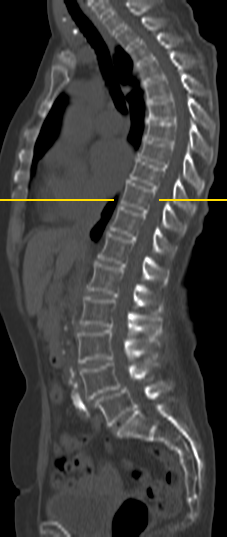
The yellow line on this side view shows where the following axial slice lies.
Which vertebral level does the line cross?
The line runs through the body of T10.
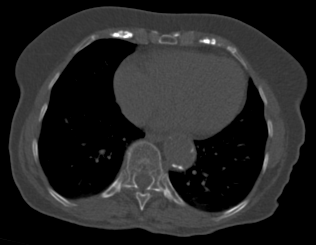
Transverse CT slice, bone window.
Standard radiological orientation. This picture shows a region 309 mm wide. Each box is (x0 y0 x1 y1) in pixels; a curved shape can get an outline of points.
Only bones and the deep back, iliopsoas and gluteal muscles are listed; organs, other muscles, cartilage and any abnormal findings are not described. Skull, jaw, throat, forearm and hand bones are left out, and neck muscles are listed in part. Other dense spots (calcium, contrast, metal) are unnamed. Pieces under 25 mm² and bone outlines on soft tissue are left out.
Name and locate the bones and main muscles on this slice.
The part of T9 is at (134 193 152 209). T10 vertebra at (122 142 164 193). Left 5th rib: (233 51 247 69). The left 6th rib is at (259 88 266 104). Left 7th rib at (268 120 272 136). Left 8th rib at (262 154 267 173). Left 9th rib: (213 200 247 221). Left 10th rib at (162 174 184 205). Right 5th rib at (74 36 93 52). Right 6th rib: (48 73 58 89). The right 7th rib is at (39 103 45 121). Right 8th rib at (33 139 38 163). Right 9th rib at (50 190 76 206). Right 10th rib: (101 172 125 197). The left deep back muscles are at (147 199 198 224). The right deep back muscles are at (88 194 136 218).